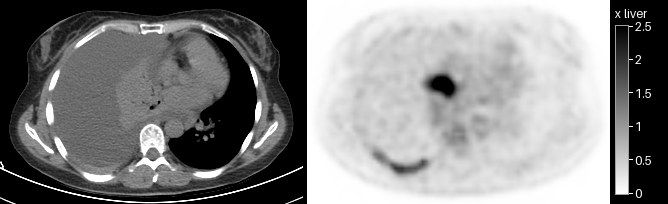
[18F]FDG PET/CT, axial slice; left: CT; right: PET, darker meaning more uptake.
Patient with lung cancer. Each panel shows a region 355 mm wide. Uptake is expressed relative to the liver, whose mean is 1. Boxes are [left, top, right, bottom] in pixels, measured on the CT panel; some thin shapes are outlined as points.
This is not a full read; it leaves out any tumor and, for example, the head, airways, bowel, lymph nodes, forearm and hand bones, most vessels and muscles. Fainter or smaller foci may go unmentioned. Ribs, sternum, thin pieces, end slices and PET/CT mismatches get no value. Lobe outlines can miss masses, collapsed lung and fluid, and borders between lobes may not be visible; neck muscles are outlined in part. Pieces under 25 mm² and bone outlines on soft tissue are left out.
Thoracic level.
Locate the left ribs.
At [204, 26, 227, 39] and [250, 68, 257, 86] and [255, 103, 260, 121] and [241, 133, 251, 152] and [193, 170, 221, 177].
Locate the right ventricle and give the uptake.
At [181, 39, 217, 66]; mean uptake 0.7 times the liver's.
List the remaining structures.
Right scapula: [26, 124, 53, 153]
Left lower lobe: [169, 107, 254, 169]; mean uptake 0.4 times the liver's
Sternum: [139, 24, 164, 33]
Right atrium: [156, 56, 175, 81]; mean uptake 0.7 times the liver's
Right deep back muscles: [123, 166, 151, 184]; mean uptake 0.4 times the liver's
Left scapula: [254, 122, 277, 147]
Left upper lobe: [211, 34, 255, 113]; mean uptake 0.3 times the liver's
Vertebrae (parts of two levels): [140, 125, 163, 153] and [129, 158, 174, 170] and [153, 175, 156, 181]; mean uptake 1.1 times the liver's
Aorta: [164, 119, 183, 137] and [178, 71, 189, 82]; mean uptake 0.8 times the liver's
Left atrium: [164, 85, 206, 110]; mean uptake 0.8 times the liver's
Left ventricle: [193, 71, 202, 83]
Right ribs: [75, 27, 103, 48] and [49, 71, 58, 90] and [47, 104, 52, 124] and [55, 138, 66, 158] and [84, 173, 112, 181]
Myocardium: [196, 63, 224, 91]
Left deep back muscles: [159, 167, 187, 183]; mean uptake 0.3 times the liver's
Focal uptake in the chest, right of the midline, at [118, 73, 151, 98]: peak over 2.5 x liver, where the scale ends. Focal uptake in the chest, right of the midline, next to a right rib, at [83, 160, 119, 173]: peak uptake 2.0 times the liver's mean.